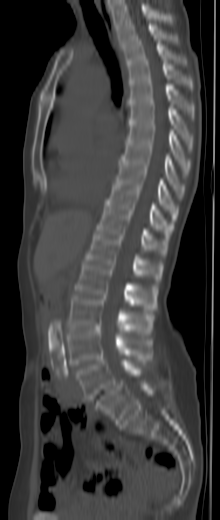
CT, side view through the middle of the spine, bone window.
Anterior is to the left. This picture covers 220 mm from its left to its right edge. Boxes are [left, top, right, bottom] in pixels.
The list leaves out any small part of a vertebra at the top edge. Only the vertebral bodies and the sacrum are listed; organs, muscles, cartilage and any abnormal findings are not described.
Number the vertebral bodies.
T1 at [112, 10, 129, 24]. T2: [117, 25, 135, 44]. T3 at [124, 44, 144, 59]. T4 at [128, 60, 150, 79]. T5 at [130, 80, 151, 99]. T6 at [130, 100, 153, 124]. T7 at [128, 125, 153, 144]. T8 at [122, 145, 151, 164]. T9 at [116, 165, 145, 189]. The T10 vertebra is at [106, 190, 138, 214]. T11 at [95, 215, 129, 239]. The T12 vertebra is at [85, 240, 120, 264]. L1: [76, 265, 111, 294]. L2: [68, 295, 103, 329]. L3: [67, 330, 102, 364]. The L4 vertebra is at [77, 365, 114, 399]. L5 at [96, 390, 138, 419]. Sacrum and coccyx at [115, 405, 192, 509].